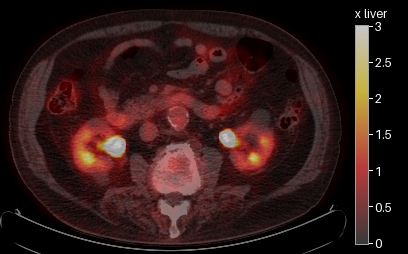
FDG PET/CT, axial view; PET fused with CT.
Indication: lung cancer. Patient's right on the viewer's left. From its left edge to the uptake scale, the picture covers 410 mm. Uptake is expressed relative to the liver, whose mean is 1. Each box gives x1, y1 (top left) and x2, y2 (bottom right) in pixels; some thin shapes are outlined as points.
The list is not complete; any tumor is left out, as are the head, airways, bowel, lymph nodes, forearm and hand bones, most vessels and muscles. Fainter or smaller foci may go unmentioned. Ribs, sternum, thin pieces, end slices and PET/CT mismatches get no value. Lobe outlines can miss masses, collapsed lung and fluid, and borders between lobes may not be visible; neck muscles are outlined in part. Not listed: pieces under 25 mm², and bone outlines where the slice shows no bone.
Abdomen.
Structures:
- Left kidney: x1=230 y1=112 x2=274 y2=170; mean uptake 1.1 times the liver's
- Right kidney: x1=72 y1=118 x2=112 y2=179; mean uptake 1.3 times the liver's
- Pancreas: x1=123 y1=95 x2=156 y2=118; mean uptake 0.5 times the liver's
- Aorta: x1=167 y1=107 x2=188 y2=130; mean uptake 0.8 times the liver's
- Inferior vena cava: x1=139 y1=122 x2=157 y2=140; mean uptake 0.7 times the liver's
- Left deep back muscles: x1=182 y1=204 x2=227 y2=239; mean uptake 0.2 times the liver's
- Right deep back muscles: x1=116 y1=202 x2=166 y2=235; mean uptake 0.3 times the liver's
- Left psoas: x1=203 y1=148 x2=219 y2=195; mean uptake 0.2 times the liver's
- Right psoas: x1=130 y1=155 x2=146 y2=194; mean uptake 0.3 times the liver's
- Vertebra: x1=153 y1=145 x2=198 y2=194 and x1=162 y1=204 x2=185 y2=237; mean uptake 0.7 times the liver's
Increased uptake in or close to the left kidney lies at x1=219 y1=129 x2=237 y2=147 and x1=250 y1=154 x2=256 y2=160; brightest of these: peak above 3 times the liver's mean, the top of the scale. Increased uptake in or close to the right kidney lies at x1=82 y1=153 x2=92 y2=163 and x1=100 y1=136 x2=125 y2=156; brightest of these: peak above 3 times the liver's mean, the top of the scale.